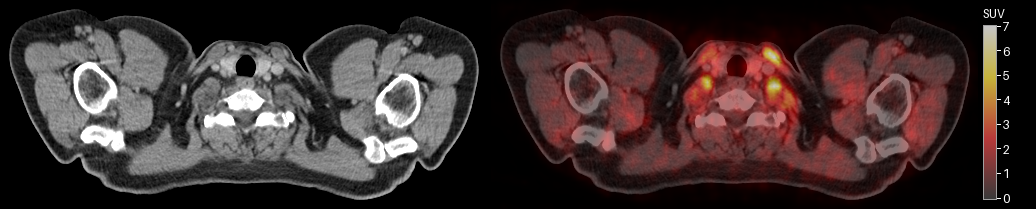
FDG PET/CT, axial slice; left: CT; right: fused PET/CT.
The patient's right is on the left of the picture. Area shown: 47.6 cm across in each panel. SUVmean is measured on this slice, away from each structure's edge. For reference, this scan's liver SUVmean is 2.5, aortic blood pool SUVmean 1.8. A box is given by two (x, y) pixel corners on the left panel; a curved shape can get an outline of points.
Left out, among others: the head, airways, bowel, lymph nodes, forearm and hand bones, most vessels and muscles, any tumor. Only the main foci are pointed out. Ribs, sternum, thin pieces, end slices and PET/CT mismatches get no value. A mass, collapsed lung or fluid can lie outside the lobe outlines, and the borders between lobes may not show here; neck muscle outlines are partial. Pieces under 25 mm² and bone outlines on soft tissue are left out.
Level of the lower cervical spine.
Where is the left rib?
At (286, 113)-(293, 120).
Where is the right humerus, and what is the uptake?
At (74, 62)-(117, 116); SUVmean 0.6.
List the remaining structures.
Right thyroid lobe: (220, 55)-(237, 75)
Left thyroid lobe: (256, 58)-(270, 76)
Right deep back muscles (part): (207, 127)-(238, 152); SUVmean 1.1
Left humerus: (375, 73)-(420, 129); SUVmean 0.6
Left scapula: (384, 130)-(416, 156); SUVmean 0.4
Right clavicle: (111, 131)-(124, 149)
Right scapula: (81, 123)-(114, 145); SUVmean 0.5
Vertebrae (parts of two levels): (224, 91)-(264, 110) and (257, 112)-(287, 127) and (205, 114)-(232, 127) and (220, 120)-(233, 124) and (257, 120)-(267, 125); SUVmean 1.2
Left deep back muscles (part): (253, 127)-(286, 155); SUVmean 0.9
Left clavicle: (362, 137)-(385, 161); SUVmean 0.5
There is a focus of increased uptake in the lower neck, left of the midline, in front of the spine (peak above SUV 7, the top of the scale), at (272, 48)-(290, 65). There is a focus of increased uptake in the lower neck, left of the midline, in front of the spine (peak SUV 6.8 in this picture), at (276, 77)-(290, 97). There is a focus of increased uptake in the lower neck, right of the midline, in front of the spine (peak SUV 6.0 in this picture), at (211, 75)-(220, 89). Focal uptake in the lower neck, far left of the midline, at (295, 93)-(300, 99): peak SUV 3.7 in this picture.